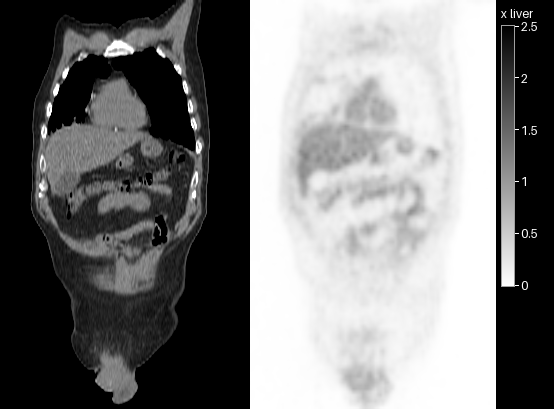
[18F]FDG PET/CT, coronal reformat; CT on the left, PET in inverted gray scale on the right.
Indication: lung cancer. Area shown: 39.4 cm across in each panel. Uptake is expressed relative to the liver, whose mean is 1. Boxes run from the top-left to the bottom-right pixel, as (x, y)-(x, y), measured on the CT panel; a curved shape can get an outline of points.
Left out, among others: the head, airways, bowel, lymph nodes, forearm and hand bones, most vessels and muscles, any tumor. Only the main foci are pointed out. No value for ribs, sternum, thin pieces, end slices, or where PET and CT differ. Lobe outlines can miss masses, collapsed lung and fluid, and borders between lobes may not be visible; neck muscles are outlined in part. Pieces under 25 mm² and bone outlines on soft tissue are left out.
The plane lies in the front part of the trunk.
[{"structure": "gallbladder", "location": "(56, 172)-(79, 196)", "uptake": "mean uptake 0.2 times the liver's"}, {"structure": "liver", "location": "(45, 125)-(146, 196)", "uptake": "here 0.9 times the whole liver's mean"}, {"structure": "left lower lobe", "location": "(156, 116)-(194, 149)", "uptake": "mean uptake 0.1 times the liver's"}, {"structure": "right middle lobe", "location": "(48, 84)-(91, 127)", "uptake": "mean uptake 0.2 times the liver's"}, {"structure": "left upper lobe", "location": "(113, 50)-(186, 133)", "uptake": "mean uptake 0.1 times the liver's"}, {"structure": "right upper lobe", "location": "(62, 56)-(110, 86)", "uptake": "mean uptake 0.2 times the liver's"}, {"structure": "stomach", "location": "(141, 137)-(162, 158) and (116, 153)-(132, 168)", "uptake": "mean uptake 0.6 times the liver's"}, {"structure": "myocardium", "location": "(115, 94)-(148, 130)"}, {"structure": "left ventricle", "location": "(122, 100)-(142, 127)", "uptake": "mean uptake 0.8 times the liver's"}, {"structure": "right ventricle", "location": "(92, 78)-(129, 130)", "uptake": "mean uptake 0.7 times the liver's"}, {"structure": "sternum", "location": "(105, 41)-(132, 55)"}, {"structure": "right ribs", "location": "(79, 53)-(85, 58) and (62, 69)-(68, 77) and (53, 84)-(58, 96) and (47, 103)-(51, 118) and (42, 125)-(45, 136) and (40, 156)-(44, 168)"}, {"structure": "left ribs", "location": "(157, 50)-(163, 55) and (174, 66)-(180, 74) and (183, 81)-(187, 93) and (188, 103)-(192, 111) and (191, 119)-(196, 130) and (196, 144)-(200, 152) and (191, 172)-(197, 186)"}]